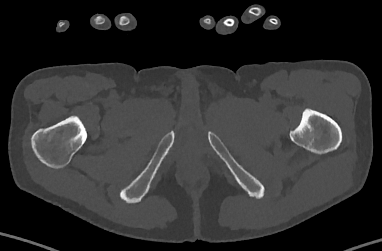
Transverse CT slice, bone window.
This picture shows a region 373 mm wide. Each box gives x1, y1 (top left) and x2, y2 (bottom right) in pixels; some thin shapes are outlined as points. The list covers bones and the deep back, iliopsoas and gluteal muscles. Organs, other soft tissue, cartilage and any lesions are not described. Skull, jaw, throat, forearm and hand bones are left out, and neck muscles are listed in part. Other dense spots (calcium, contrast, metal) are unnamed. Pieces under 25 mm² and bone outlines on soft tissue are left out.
The slice passes through the pelvis.
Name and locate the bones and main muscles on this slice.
Left inferior pubic (ischiopubic) ramus and ischium at outline 208,132 214,132 230,156 263,185 260,198 250,196 234,179 208,142. Right inferior pubic (ischiopubic) ramus and ischium at outline 172,131 171,147 146,193 140,201 124,201 122,189 128,188 142,173 162,137. Left femur at x1=290 y1=108 x2=343 y2=153. Right femur at x1=32 y1=114 x2=88 y2=168. The left gluteus maximus is at x1=221 y1=158 x2=350 y2=226. Right gluteus maximus: outline 33,166 76,172 113,206 134,207 150,198 159,198 173,209 173,217 162,225 120,222 79,200 49,190 35,179. The left iliopsoas is at x1=283 y1=106 x2=300 y2=119. Right iliopsoas at x1=78 y1=104 x2=97 y2=123.